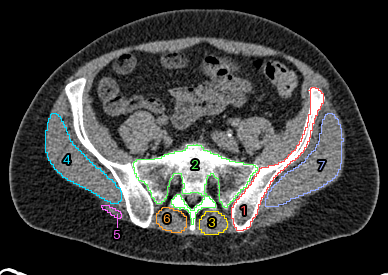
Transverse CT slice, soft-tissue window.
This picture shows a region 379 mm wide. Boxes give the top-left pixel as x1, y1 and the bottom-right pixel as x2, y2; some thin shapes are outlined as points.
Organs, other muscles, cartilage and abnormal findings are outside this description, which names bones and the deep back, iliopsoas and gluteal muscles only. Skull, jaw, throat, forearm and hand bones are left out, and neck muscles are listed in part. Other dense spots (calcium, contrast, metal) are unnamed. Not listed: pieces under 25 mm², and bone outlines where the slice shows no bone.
Pelvis.
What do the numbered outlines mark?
1: left ilium
2: sacrum
3: left deep back muscles
4: right gluteus medius
5: right gluteus maximus
6: right deep back muscles
7: left gluteus medius
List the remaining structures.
Right ilium: outline 79,78 84,78 81,109 87,137 110,161 117,164 129,162 133,175 152,202 152,215 146,227 131,220 124,193 113,173 77,137 65,87
Left gluteus maximus: x1=259 y1=204 x2=300 y2=224
Left gluteus minimus: x1=310 y1=136 x2=315 y2=149
Right gluteus minimus: x1=64 y1=101 x2=76 y2=141
Left iliopsoas: x1=238 y1=98 x2=309 y2=163
Right iliopsoas: x1=84 y1=105 x2=157 y2=161